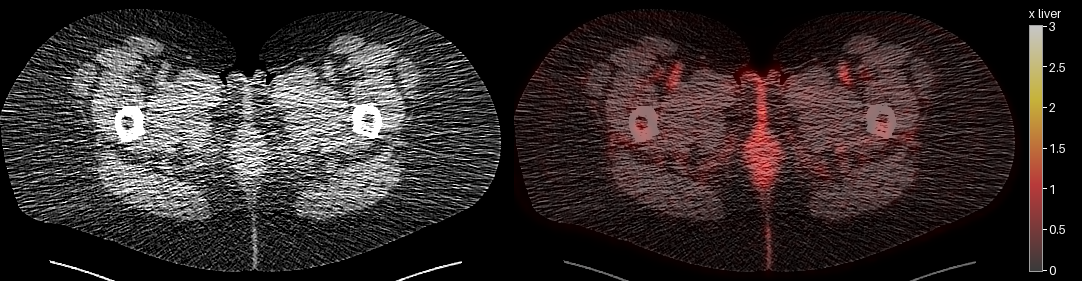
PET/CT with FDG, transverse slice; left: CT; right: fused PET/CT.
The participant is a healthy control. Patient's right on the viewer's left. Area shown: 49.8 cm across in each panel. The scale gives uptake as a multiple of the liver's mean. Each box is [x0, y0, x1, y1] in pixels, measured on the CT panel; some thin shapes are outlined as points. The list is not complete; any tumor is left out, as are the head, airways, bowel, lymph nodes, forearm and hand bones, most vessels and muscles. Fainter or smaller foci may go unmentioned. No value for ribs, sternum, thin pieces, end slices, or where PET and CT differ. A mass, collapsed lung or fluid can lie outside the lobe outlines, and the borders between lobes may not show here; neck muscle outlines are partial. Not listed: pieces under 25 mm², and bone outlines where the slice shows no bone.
Upper thighs.
Anatomy and uptake:
- Left gluteus maximus: [300, 152, 396, 218]; mean uptake 0.2 times the liver's
- Right gluteus maximus: [98, 154, 207, 218]; mean uptake 0.2 times the liver's
- Left femur: [352, 104, 381, 138]; mean uptake 0.4 times the liver's
- Right femur: [114, 106, 145, 142]; mean uptake 0.4 times the liver's